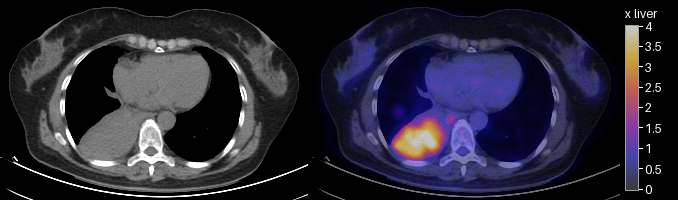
PET/CT with FDG, axial view; left: CT; right: fused PET/CT.
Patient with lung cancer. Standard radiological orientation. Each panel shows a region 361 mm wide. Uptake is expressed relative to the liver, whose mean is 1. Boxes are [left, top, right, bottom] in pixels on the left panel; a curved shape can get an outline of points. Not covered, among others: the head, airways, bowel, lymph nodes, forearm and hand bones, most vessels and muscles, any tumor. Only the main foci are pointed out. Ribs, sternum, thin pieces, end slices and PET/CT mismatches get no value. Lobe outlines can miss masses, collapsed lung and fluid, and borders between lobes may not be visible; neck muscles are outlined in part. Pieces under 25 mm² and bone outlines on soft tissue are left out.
Thoracic level.
Anatomy and uptake:
- Left lower lobe: [164, 87, 240, 160]; mean uptake 0.3 times the liver's
- Right lower lobe: [71, 100, 118, 123]
- Right middle lobe: [66, 47, 120, 142] and [110, 110, 132, 126]; mean uptake 0.3 times the liver's
- Left upper lobe: [197, 47, 237, 94]; mean uptake 0.2 times the liver's
- Myocardium: outline 193,55 201,56 207,61 210,68 208,85 197,104 187,109 178,109 173,105 191,101 201,90 205,79 204,64 198,59 191,59 159,88 156,83 170,67
- Left atrium: [143, 91, 171, 107]
- Right atrium: [113, 64, 153, 102]; mean uptake 0.8 times the liver's
- Left ventricle: [160, 60, 204, 104]; mean uptake 0.7 times the liver's
- Right ventricle: [136, 53, 187, 84]; mean uptake 0.7 times the liver's
- Aorta: [158, 111, 175, 129]; mean uptake 0.8 times the liver's
- Left deep back muscles: [154, 164, 188, 178]; mean uptake 0.4 times the liver's
- Right deep back muscles: [116, 162, 147, 176]; mean uptake 0.5 times the liver's
- Right scapula: [56, 134, 64, 143]
- Sternum: [156, 47, 162, 51]
- Vertebrae (parts of two levels): [127, 121, 173, 165] and [149, 166, 153, 173]; mean uptake 0.9 times the liver's
- Right ribs: [74, 52, 87, 65] and [62, 76, 69, 90] and [60, 100, 63, 115] and [66, 129, 75, 149] and [92, 161, 115, 165]
- Left ribs: [230, 60, 240, 73] and [240, 87, 246, 101] and [239, 111, 243, 126] and [222, 139, 234, 156] and [186, 162, 207, 167]
Increased uptake in the chest, right of the midline, next to the right middle lobe and a right rib covers [79, 116, 133, 160] (peak above 4 times the liver's mean, the top of the scale).